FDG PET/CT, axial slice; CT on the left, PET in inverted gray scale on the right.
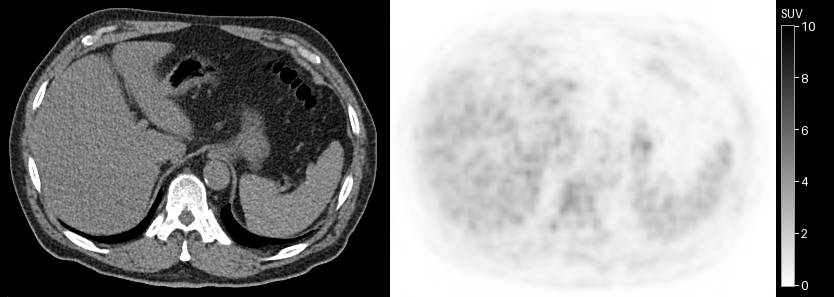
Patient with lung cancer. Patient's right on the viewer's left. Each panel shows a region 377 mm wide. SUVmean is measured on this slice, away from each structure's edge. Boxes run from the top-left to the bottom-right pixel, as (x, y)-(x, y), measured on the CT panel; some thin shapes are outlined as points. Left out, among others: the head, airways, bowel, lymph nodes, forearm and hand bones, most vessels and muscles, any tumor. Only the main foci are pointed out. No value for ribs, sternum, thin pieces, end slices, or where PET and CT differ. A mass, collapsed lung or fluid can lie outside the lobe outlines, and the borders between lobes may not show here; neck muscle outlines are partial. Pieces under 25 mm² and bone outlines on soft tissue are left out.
Lower chest and upper abdomen.
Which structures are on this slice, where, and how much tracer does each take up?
On this slice:
Liver: (33, 42)-(194, 234); SUVmean about 1.9
Left lower lobe: outline (227, 205) (232, 218) (247, 232) (263, 238) (294, 240) (260, 246) (241, 243) (230, 234) (221, 217) (221, 210)
Right lower lobe: outline (160, 193) (159, 203) (139, 234) (114, 243) (89, 237) (119, 235) (134, 229) (149, 214)
Spleen: (240, 142)-(342, 237); SUVmean about 1.9
Stomach: (213, 105)-(271, 171) and (164, 53)-(222, 95); SUVmean about 1.4; within 1 cm of its outline or inside it: peak SUV 4.1 in this picture
Aorta: (203, 161)-(229, 189); SUVmean about 1.6
Inferior vena cava: (153, 152)-(171, 161)
Portal and splenic vein: (138, 119)-(148, 127)
Left deep back muscles: (190, 238)-(246, 272); SUVmean about 0.9
Right deep back muscles: (121, 236)-(180, 268); SUVmean about 1.0
Vertebrae (parts of two levels): (158, 175)-(212, 241) and (181, 241)-(188, 260); SUVmean about 2.7
Right ribs: (33, 84)-(45, 109) and (29, 159)-(40, 191) and (147, 213)-(165, 235) and (66, 232)-(108, 252)
Left ribs: (349, 107)-(359, 134) and (337, 178)-(351, 209) and (208, 210)-(229, 243) and (261, 244)-(305, 260)